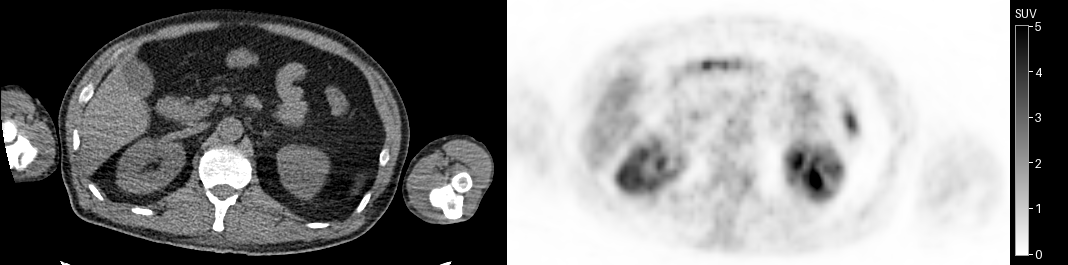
[18F]FDG PET/CT, axial slice; left: CT; right: PET, darker meaning more uptake.
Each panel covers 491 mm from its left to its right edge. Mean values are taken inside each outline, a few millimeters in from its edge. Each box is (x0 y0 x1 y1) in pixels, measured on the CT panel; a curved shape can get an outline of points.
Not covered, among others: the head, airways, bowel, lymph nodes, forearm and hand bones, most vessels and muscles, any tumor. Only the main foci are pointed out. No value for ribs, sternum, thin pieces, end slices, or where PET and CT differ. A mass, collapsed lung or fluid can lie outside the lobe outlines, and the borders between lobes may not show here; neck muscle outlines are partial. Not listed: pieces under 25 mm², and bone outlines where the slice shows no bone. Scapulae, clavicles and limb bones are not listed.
The slice passes through the abdomen.
[{"structure": "gallbladder", "location": "(121 59 153 96)", "uptake": "SUVmean 0.7"}, {"structure": "left kidney", "location": "(277 145 330 198)", "uptake": "SUVmean 3.5"}, {"structure": "right kidney", "location": "(117 137 185 193)", "uptake": "SUVmean 2.7"}, {"structure": "liver", "location": "(81 63 148 173)", "uptake": "SUVmean 1.4"}, {"structure": "pancreas", "location": "(177 97 213 124)", "uptake": "SUVmean 1.1"}, {"structure": "aorta", "location": "(218 117 243 141)", "uptake": "SUVmean 1.4"}, {"structure": "inferior vena cava", "location": "(184 122 207 135)"}, {"structure": "left deep back muscles", "location": "(228 205 302 241)", "uptake": "SUVmean 0.6"}, {"structure": "right deep back muscles", "location": "(158 203 213 232)", "uptake": "SUVmean 0.7"}, {"structure": "left psoas", "location": "(252 182 257 190)"}, {"structure": "right psoas", "location": "(189 171 197 187)"}, {"structure": "vertebra", "location": "(198 152 249 187) and outline 207,193 221,202 235,196 234,203 229,204 223,213 221,218 223,227 220,230 213,229 216,210 215,205 207,197", "uptake": "SUVmean 1.4"}, {"structure": "right ribs", "location": "(80 88 91 99) and (74 130 79 149) and (89 185 102 199) and (132 208 150 213)"}, {"structure": "left ribs", "location": "(380 151 388 164) and (358 194 370 210) and (309 223 328 227)"}]
On PET there is increased uptake at (286 154 295 169) and (298 164 315 190), in or next to the left kidney (brightest of these: peak above SUV 5, the top of the scale).